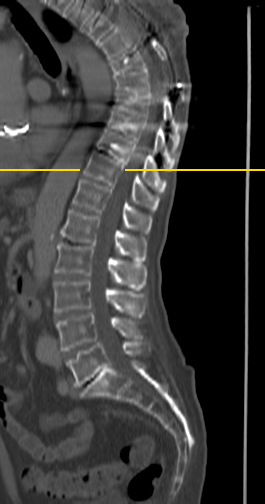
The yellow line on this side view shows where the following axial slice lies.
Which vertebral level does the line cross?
Level: T11.
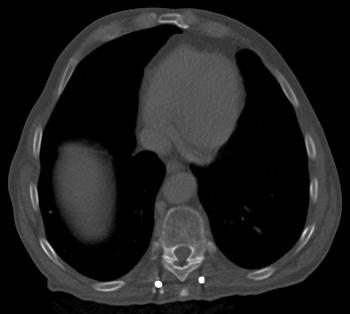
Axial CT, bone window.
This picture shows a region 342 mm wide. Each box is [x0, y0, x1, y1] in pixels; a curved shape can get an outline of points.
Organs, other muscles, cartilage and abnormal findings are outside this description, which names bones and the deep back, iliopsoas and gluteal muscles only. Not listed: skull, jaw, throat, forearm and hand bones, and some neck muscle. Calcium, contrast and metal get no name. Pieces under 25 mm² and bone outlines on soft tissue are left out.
The part of T9 is at [180, 289, 187, 294]. Part of T10 at [162, 260, 201, 281]. T11 vertebra at [160, 208, 205, 261]. The sternum is at [158, 14, 183, 27]. Left deep back muscles at [206, 271, 238, 285]. Right deep back muscles at [129, 279, 147, 293]. The right ribs are at [57, 58, 76, 96] and [34, 128, 41, 157] and [29, 185, 37, 211] and [40, 239, 64, 268] and [153, 243, 159, 254] and [93, 280, 124, 290]. The left ribs are at [274, 71, 298, 105] and [305, 134, 315, 159] and [309, 178, 316, 202] and [296, 225, 313, 253] and [207, 242, 213, 251] and [246, 268, 273, 279].